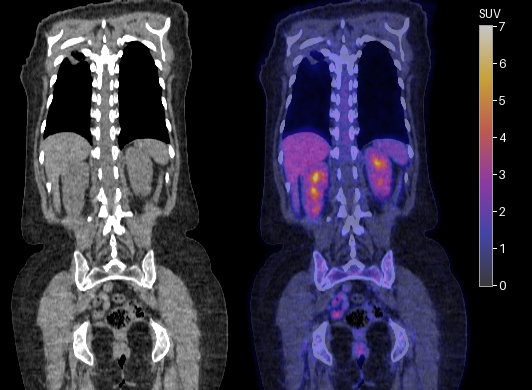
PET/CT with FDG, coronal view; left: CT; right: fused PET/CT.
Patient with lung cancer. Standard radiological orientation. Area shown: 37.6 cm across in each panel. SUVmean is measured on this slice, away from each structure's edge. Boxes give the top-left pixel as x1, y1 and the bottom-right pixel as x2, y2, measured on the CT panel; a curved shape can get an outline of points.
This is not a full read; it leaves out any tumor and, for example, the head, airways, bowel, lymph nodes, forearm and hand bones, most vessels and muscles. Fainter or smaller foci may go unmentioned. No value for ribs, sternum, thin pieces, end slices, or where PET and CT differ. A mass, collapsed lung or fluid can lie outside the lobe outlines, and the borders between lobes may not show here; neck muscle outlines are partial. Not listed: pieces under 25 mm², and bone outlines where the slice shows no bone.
The plane lies in the back part of the trunk.
On this slice:
- Left kidney: x1=125 y1=147 x2=152 y2=195; mean SUV 3.2
- Right kidney: x1=62 y1=163 x2=88 y2=214; mean SUV 3.5
- Liver: x1=45 y1=131 x2=89 y2=211; mean SUV 2.7
- Lower lobe of the left lung: x1=118 y1=42 x2=168 y2=148; mean SUV 0.4
- Lower lobe of the right lung: x1=44 y1=59 x2=91 y2=142 and x1=71 y1=52 x2=83 y2=60; mean SUV 0.6
- Spleen: x1=134 y1=138 x2=168 y2=163; mean SUV 2.0
- Left paraspinal muscles: x1=118 y1=220 x2=149 y2=260 and x1=106 y1=26 x2=120 y2=50; mean SUV 0.7
- Right paraspinal muscles: x1=75 y1=222 x2=108 y2=263 and x1=87 y1=28 x2=102 y2=53; mean SUV 0.7
- Left gluteus maximus: x1=157 y1=268 x2=198 y2=389; mean SUV 0.7
- Right gluteus maximus: x1=38 y1=271 x2=73 y2=389; mean SUV 0.7
- Right gluteus medius: x1=70 y1=262 x2=73 y2=272
- Left ischium: x1=150 y1=320 x2=168 y2=361; mean SUV 1.3
- Left iliac bone: x1=142 y1=250 x2=154 y2=288; mean SUV 1.8
- Right ischium: x1=73 y1=322 x2=92 y2=365; mean SUV 1.4
- Right iliac bone: x1=74 y1=252 x2=88 y2=289; mean SUV 1.7
- Sacrum: x1=87 y1=259 x2=142 y2=288; mean SUV 1.7
- Left scapula: outline 167,19 167,29 161,37 161,46 164,54 163,60 159,37 148,30 146,24 153,30 161,30
- Right scapula: x1=48 y1=31 x2=61 y2=53
- Vertebrae (parts of 15 levels): x1=101 y1=21 x2=104 y2=27 and x1=103 y1=37 x2=105 y2=41 and x1=117 y1=38 x2=121 y2=46 and x1=101 y1=45 x2=108 y2=53 and x1=90 y1=54 x2=116 y2=65 and x1=96 y1=65 x2=102 y2=74 and x1=108 y1=65 x2=113 y2=74 and x1=98 y1=79 x2=100 y2=88 and x1=110 y1=82 x2=112 y2=90 and x1=96 y1=96 x2=100 y2=104 and x1=109 y1=96 x2=112 y2=106 and x1=96 y1=110 x2=99 y2=121 and x1=109 y1=110 x2=113 y2=121 and x1=95 y1=128 x2=98 y2=139 and x1=110 y1=128 x2=114 y2=139 and x1=95 y1=147 x2=98 y2=158 and x1=112 y1=147 x2=117 y2=158 and x1=114 y1=166 x2=117 y2=177 and x1=98 y1=170 x2=100 y2=177 and x1=97 y1=189 x2=105 y2=202 and x1=116 y1=189 x2=120 y2=200 and outline 118,205 122,212 130,212 131,216 121,216 118,220 120,233 115,232 112,225 109,226 108,232 103,233 108,217 117,219 and x1=98 y1=206 x2=102 y2=216 and x1=104 y1=210 x2=105 y2=216 and x1=87 y1=217 x2=91 y2=219 and x1=122 y1=227 x2=124 y2=232 and x1=110 y1=234 x2=115 y2=246 and x1=111 y1=248 x2=115 y2=256; mean SUV 1.4
- Right ribs: x1=61 y1=38 x2=83 y2=48 and x1=82 y1=49 x2=91 y2=57 and x1=54 y1=58 x2=61 y2=65 and x1=90 y1=63 x2=95 y2=71 and x1=50 y1=75 x2=55 y2=86 and x1=92 y1=79 x2=96 y2=86 and x1=92 y1=93 x2=95 y2=100 and x1=46 y1=96 x2=51 y2=107 and x1=90 y1=108 x2=95 y2=116 and x1=41 y1=121 x2=44 y2=132 and x1=91 y1=129 x2=94 y2=134 and x1=39 y1=152 x2=42 y2=163 and x1=46 y1=184 x2=49 y2=191
- Left ribs: x1=121 y1=35 x2=133 y2=43 and x1=145 y1=42 x2=155 y2=50 and x1=117 y1=51 x2=121 y2=57 and x1=155 y1=61 x2=161 y2=69 and x1=114 y1=65 x2=118 y2=72 and x1=159 y1=79 x2=164 y2=88 and x1=114 y1=79 x2=117 y2=88 and x1=114 y1=93 x2=117 y2=102 and x1=162 y1=98 x2=166 y2=109 and x1=114 y1=108 x2=117 y2=118 and x1=166 y1=121 x2=170 y2=130 and x1=115 y1=128 x2=119 y2=134 and x1=170 y1=147 x2=173 y2=156 and x1=166 y1=175 x2=167 y2=181
On PET there is increased uptake at x1=134 y1=159 x2=144 y2=167 and x1=140 y1=180 x2=141 y2=183, in or next to the left kidney (brightest of these: SUV up to 6.0 here). On PET there is increased uptake at x1=71 y1=187 x2=78 y2=197 and x1=72 y1=171 x2=80 y2=183, in or next to the right kidney (highest among them: SUV up to 6.5 here).